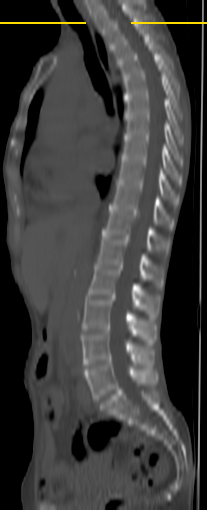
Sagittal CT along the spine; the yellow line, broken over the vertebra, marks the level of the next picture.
The line crosses the T2 vertebral body.
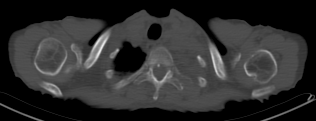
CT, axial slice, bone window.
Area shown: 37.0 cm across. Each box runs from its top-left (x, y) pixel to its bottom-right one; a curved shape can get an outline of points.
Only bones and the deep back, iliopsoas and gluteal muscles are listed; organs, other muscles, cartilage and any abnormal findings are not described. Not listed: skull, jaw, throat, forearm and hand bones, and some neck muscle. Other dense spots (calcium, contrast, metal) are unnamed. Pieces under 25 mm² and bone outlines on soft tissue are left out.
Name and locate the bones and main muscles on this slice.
T2 vertebra at (148, 47) to (172, 65) and (153, 90) to (157, 99). Part of T3 at outline (151, 66) (152, 74) (157, 81) (160, 81) (169, 70) (171, 76) (179, 81) (182, 88) (178, 89) (169, 82) (163, 83) (158, 88) (149, 80) (136, 84) (135, 80) (146, 73). The left 1st rib is at (197, 56) to (205, 66). Left 2nd rib at (194, 74) to (205, 86). Left 3rd rib: (173, 67) to (179, 75). Right 1st rib: (110, 49) to (118, 57). Right 2nd rib at (106, 70) to (113, 77). Right 3rd rib: (116, 63) to (147, 87). Left clavicle at (210, 47) to (228, 80). Right clavicle: outline (104, 34) (107, 34) (107, 38) (96, 60) (87, 69) (80, 70) (83, 61). The left humerus is at (244, 49) to (276, 85). The right humerus is at (34, 38) to (66, 75). The left scapula is at (253, 84) to (273, 96). Right scapula at (61, 45) to (82, 72) and (41, 80) to (60, 95). The left deep back muscles are at (160, 84) to (179, 101). Right deep back muscles: (130, 82) to (152, 98).